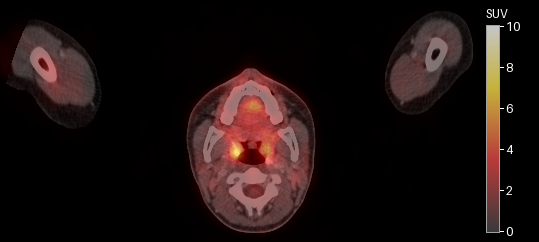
[18F]FDG PET/CT, axial slice; fused image.
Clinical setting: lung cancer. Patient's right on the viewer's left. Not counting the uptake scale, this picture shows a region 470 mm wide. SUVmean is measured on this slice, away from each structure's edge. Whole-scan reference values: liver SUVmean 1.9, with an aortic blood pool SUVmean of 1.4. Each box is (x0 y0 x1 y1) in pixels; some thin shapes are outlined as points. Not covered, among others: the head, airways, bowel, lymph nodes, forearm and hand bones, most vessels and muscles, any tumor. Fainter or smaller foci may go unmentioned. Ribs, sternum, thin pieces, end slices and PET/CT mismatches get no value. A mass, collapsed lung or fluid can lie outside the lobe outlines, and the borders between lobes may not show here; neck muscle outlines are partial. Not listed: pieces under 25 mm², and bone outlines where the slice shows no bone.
Level of the upper cervical spine.
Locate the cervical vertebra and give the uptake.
At (227 169 265 183) and (272 175 280 183) and outline 237,184 242,194 251,199 262,196 269,184 275,188 276,193 262,205 259,213 253,208 250,215 246,206 230,191; SUVmean 1.8.
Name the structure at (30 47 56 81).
Right humerus, SUVmean 1.9.
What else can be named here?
Left humerus: (426 37 446 71); SUVmean 0.5
Increased uptake at the level of the upper neck, near the midline, in front of the spine covers (222 97 280 165) (peak SUV 6.8 in this picture). Focal uptake at the level of the upper neck, over 4 cm in front of the spine, at (235 77 244 86): peak SUV 2.8 in this picture.